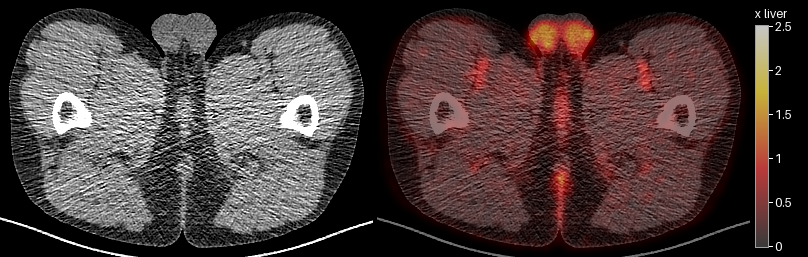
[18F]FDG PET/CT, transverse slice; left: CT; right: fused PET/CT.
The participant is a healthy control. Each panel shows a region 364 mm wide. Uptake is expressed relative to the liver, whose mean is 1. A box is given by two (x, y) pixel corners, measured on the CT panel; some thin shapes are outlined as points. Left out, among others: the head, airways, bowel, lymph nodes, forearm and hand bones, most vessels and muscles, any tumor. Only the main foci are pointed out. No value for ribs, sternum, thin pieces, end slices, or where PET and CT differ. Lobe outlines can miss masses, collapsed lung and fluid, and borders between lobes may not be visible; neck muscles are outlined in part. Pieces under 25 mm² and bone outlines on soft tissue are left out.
Level of the upper thighs, below the pelvic bones.
| Structure | Location | Uptake |
|---|---|---|
| left gluteus maximus | (219, 152)-(323, 229) | mean uptake 0.2 times the liver's |
| right gluteus maximus | (45, 152)-(147, 226) | mean uptake 0.2 times the liver's |
| left femur | (279, 94)-(318, 136) | mean uptake 0.3 times the liver's |
| right femur | (52, 91)-(91, 134) | mean uptake 0.3 times the liver's |